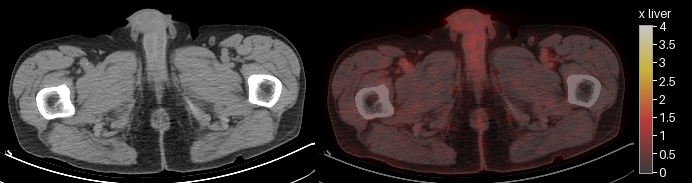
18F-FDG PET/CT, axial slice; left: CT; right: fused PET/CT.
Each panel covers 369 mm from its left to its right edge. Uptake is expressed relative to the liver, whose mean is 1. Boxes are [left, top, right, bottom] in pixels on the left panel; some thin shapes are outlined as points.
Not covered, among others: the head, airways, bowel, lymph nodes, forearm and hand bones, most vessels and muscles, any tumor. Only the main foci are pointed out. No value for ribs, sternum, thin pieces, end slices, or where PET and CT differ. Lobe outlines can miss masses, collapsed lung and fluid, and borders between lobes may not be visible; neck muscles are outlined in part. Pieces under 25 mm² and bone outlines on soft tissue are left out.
Upper thighs.
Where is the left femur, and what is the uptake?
At [248, 74, 281, 107]; mean uptake 0.2 times the liver's.
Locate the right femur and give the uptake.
At [36, 84, 74, 119]; mean uptake 0.2 times the liver's.
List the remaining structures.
Left gluteus maximus: [192, 114, 274, 160]; mean uptake 0.2 times the liver's
Right gluteus maximus: [45, 126, 134, 163]; mean uptake 0.3 times the liver's